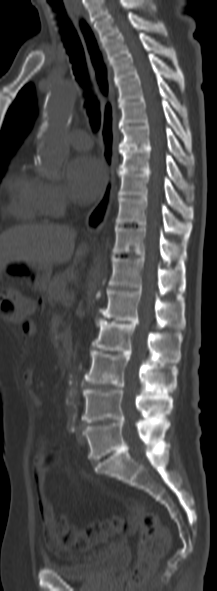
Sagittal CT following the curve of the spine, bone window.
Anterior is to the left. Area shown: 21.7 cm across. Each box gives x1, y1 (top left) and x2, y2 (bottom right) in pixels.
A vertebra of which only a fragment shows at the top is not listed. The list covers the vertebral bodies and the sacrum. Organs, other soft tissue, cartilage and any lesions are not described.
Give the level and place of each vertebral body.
The vertebral bodies shown are:
T1: x1=87 y1=0 x2=106 y2=17 (only partly shown)
T2: x1=96 y1=18 x2=115 y2=37
T3: x1=105 y1=38 x2=125 y2=56
T4: x1=112 y1=57 x2=134 y2=78
T5: x1=118 y1=78 x2=142 y2=100
T6: x1=121 y1=102 x2=147 y2=122
T7: x1=121 y1=126 x2=148 y2=146
T8: x1=122 y1=150 x2=150 y2=170
T9: x1=121 y1=174 x2=148 y2=194
T10: x1=119 y1=201 x2=145 y2=223
T11: x1=114 y1=228 x2=145 y2=252
T12: x1=112 y1=258 x2=144 y2=285
L1: x1=106 y1=291 x2=139 y2=320
L2: x1=97 y1=323 x2=133 y2=351
L3: x1=88 y1=351 x2=127 y2=384
L4: x1=85 y1=390 x2=122 y2=420
L5: x1=85 y1=423 x2=122 y2=458
Sacrum and coccyx: x1=95 y1=444 x2=195 y2=581